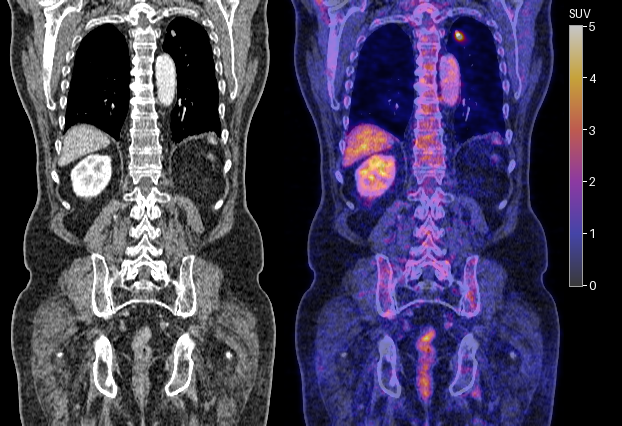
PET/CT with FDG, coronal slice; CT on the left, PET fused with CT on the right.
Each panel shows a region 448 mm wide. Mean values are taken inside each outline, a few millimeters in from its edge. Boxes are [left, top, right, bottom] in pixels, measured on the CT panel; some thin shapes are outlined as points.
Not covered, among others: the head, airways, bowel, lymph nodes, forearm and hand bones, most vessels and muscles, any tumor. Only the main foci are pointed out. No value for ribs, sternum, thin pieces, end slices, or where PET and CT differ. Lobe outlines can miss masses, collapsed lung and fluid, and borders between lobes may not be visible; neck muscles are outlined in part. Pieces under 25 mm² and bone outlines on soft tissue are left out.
The plane lies in the back part of the trunk.
| Structure | Location | Uptake |
|---|---|---|
| right kidney | [70, 154, 110, 198] | mean SUV 3.0, similar to the liver |
| liver | [57, 126, 109, 166] | mean SUV 2.9 |
| lower lobe of the left lung | [163, 41, 219, 142] | mean SUV 0.6, well below the liver |
| lower lobe of the right lung | [65, 51, 129, 138] | mean SUV 0.5, well below the liver |
| upper lobe of the left lung | [164, 17, 211, 57] | mean SUV 0.5, well below the liver |
| upper lobe of the right lung | [73, 24, 127, 72] | mean SUV 0.6, well below the liver |
| spleen | [207, 135, 217, 144] | - |
| aorta | [154, 53, 175, 106] | mean SUV 2.0, below the liver |
| left paraspinal muscles | [157, 214, 186, 260] and [150, 0, 160, 5] | mean SUV 0.9 |
| right paraspinal muscles | [109, 221, 132, 262] and [117, 0, 131, 7] | mean SUV 1.0 |
| left gluteus maximus | [229, 313, 255, 380] and [218, 400, 234, 425] | mean SUV 0.7 |
| right gluteus maximus | [33, 300, 67, 387] and [48, 394, 65, 425] | mean SUV 0.7 |
| left gluteus medius | [194, 259, 224, 324] | mean SUV 0.8 |
| right gluteus medius | [59, 255, 91, 311] | mean SUV 0.8 |
| right psoas muscle | [122, 184, 124, 190] | - |
| left pelvic bone | [164, 332, 194, 397] | mean SUV 1.0 |
| left iliac bone | [177, 255, 195, 316] | mean SUV 1.7 |
| right pelvic bone | [92, 334, 116, 397] | mean SUV 0.9 |
| right iliac bone | [90, 253, 111, 316] | mean SUV 1.6 |
| sacrum | [107, 266, 179, 314] | mean SUV 0.8 |
| left femur | [227, 353, 229, 357] | - |
| right femur | [58, 353, 60, 356] | - |
| right humerus | [37, 0, 58, 7] | mean SUV 0.7 |
| left scapula | outline 216,0 238,0 231,24 233,72 236,79 236,91 233,98 230,97 230,92 235,87 235,81 232,74 229,32 223,13 | mean SUV 1.1 |
| right scapula | outline 59,0 82,0 82,3 79,10 69,10 64,15 56,32 49,79 49,97 54,105 52,110 47,106 43,85 45,74 43,70 43,47 46,31 43,8 45,6 55,6 | mean SUV 1.1 |
| vertebrae (parts of 17 levels) | [134, 0, 145, 1] and [128, 4, 154, 14] and [146, 9, 165, 29] and [122, 15, 141, 31] and [133, 32, 155, 46] and [133, 47, 155, 59] and [133, 60, 152, 72] and [133, 71, 151, 85] and [133, 86, 152, 100] and [130, 101, 156, 115] and [130, 116, 158, 130] and [128, 133, 160, 149] and [128, 150, 160, 168] and [130, 171, 160, 183] and [124, 188, 168, 219] and [130, 205, 135, 217] and [154, 205, 160, 217] and [114, 214, 116, 219] and [134, 214, 155, 237] and [128, 227, 132, 235] and [157, 227, 160, 235] and [130, 235, 160, 254] and [125, 248, 129, 254] and [126, 253, 162, 269] | mean SUV 2.1 |
| right ribs | [85, 15, 122, 27] and [72, 38, 80, 46] and [66, 53, 72, 61] and [62, 68, 69, 76] and [61, 81, 67, 91] and [59, 98, 65, 108] and [58, 116, 63, 128] and [54, 139, 60, 153] and [51, 171, 57, 181] and [62, 201, 69, 207] | - |
| left ribs | [166, 8, 196, 16] and [204, 21, 212, 27] and [156, 30, 159, 37] and [210, 34, 217, 42] and [213, 49, 219, 55] and [216, 62, 221, 74] and [218, 81, 224, 93] and [219, 103, 223, 117] and [222, 129, 227, 142] and [225, 160, 231, 172] and [216, 199, 222, 207] | - |
On PET there is increased uptake at [97, 163, 98, 166], in or next to the right kidney (SUV up to 4.4 here).
Focal uptake in the left lung field, in or next to the upper lobe of the left lung, at [171, 32, 178, 38]: peak above the display maximum of SUV 5.